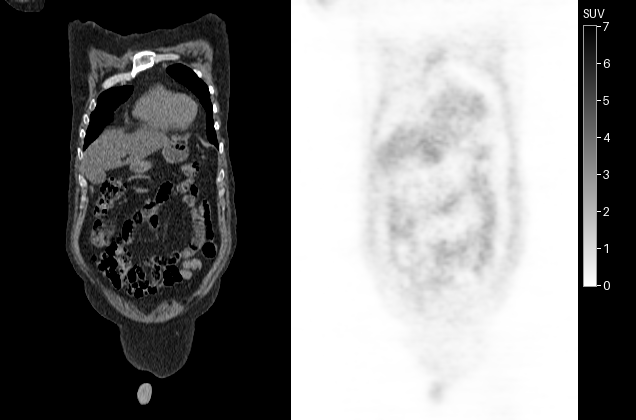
PET/CT with FDG, coronal slice; CT on the left, PET in inverted gray scale on the right.
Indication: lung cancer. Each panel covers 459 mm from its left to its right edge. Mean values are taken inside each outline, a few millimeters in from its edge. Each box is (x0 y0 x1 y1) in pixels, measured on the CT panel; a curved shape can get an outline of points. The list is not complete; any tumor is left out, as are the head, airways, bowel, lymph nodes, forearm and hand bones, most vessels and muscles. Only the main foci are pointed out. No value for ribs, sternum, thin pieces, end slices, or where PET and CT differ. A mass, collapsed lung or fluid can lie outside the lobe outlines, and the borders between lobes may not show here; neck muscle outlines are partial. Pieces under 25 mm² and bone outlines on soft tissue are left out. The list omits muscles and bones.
The plane lies in the front part of the trunk.
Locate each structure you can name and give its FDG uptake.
Structures:
- Gallbladder: (95 180 100 183) and (102 176 104 179)
- Liver: (82 127 172 183) and (90 186 92 194); mean SUV 1.7
- Lower lobe of the right lung: (99 124 106 130) and (83 142 88 147)
- Middle lobe of the right lung: outline 122,86 131,86 132,89 129,95 114,109 111,119 107,123 99,124 99,132 94,138 90,141 85,141 91,112 97,104 98,97 110,88 121,88; mean SUV 0.4
- Upper lobe of the left lung: outline 178,64 193,71 208,90 210,106 212,107 212,126 217,145 209,140 207,136 207,114 199,97 184,83 175,80 166,70 168,67 177,66; mean SUV 0.2
- Stomach with its contents: (162 142 188 162) and (130 159 150 171); mean SUV 0.8
- Heart muscle: (166 94 198 128); mean SUV 1.3
- Left ventricle: (173 99 192 125); mean SUV 1.6
- Right ventricle: (133 82 173 128); mean SUV 1.3